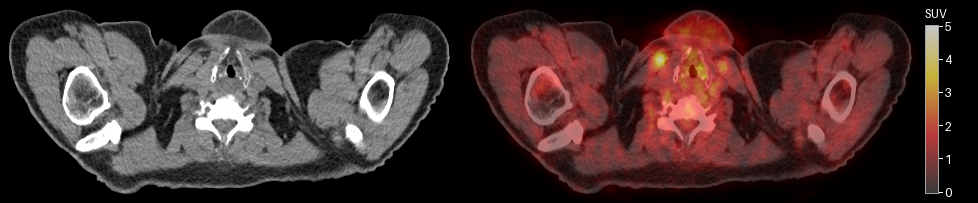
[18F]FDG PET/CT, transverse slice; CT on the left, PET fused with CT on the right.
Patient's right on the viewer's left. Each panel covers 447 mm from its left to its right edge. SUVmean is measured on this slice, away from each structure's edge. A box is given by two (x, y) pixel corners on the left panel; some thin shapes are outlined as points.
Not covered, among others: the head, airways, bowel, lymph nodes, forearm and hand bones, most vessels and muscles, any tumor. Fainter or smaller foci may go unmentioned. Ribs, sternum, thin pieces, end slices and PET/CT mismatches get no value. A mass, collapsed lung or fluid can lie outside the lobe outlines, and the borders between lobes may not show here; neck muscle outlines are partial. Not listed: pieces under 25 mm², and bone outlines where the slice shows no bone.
Level of the middle cervical spine.
Anatomy and uptake:
- Left deep back muscles (part): (231, 133)-(256, 157); SUVmean about 1.4
- Right deep back muscles (part): (185, 132)-(211, 154); SUVmean about 1.3
- Right clavicle: (108, 121)-(121, 144)
- Left humerus: (360, 71)-(393, 123); SUVmean about 1.1
- Right humerus: (63, 65)-(108, 124); SUVmean about 1.0
- Left scapula: (346, 125)-(361, 146)
- Right scapula: (77, 123)-(109, 150); SUVmean about 0.8
- Cervical vertebrae (parts of two levels): (195, 100)-(253, 143) and (195, 118)-(208, 123); SUVmean about 1.9
A focus of increased uptake lies in the middle of the neck, right of the midline, in front of the spine, at (191, 52)-(204, 67); peak SUV 4.7 in this picture.